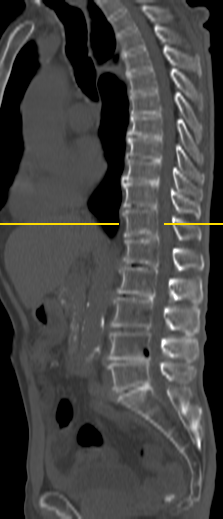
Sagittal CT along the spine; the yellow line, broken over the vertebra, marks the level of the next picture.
The line crosses the T12 vertebral body.
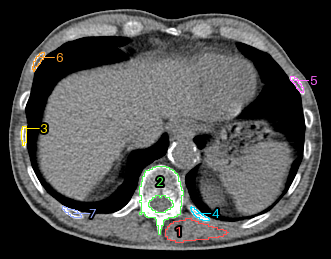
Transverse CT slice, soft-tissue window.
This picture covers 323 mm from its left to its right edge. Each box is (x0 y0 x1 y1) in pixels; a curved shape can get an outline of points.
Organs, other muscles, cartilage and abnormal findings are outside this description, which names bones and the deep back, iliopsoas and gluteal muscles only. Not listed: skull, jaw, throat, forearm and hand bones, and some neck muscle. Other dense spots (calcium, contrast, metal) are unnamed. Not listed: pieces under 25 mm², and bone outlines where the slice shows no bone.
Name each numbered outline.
1: left deep back muscles
2: T12 vertebra
3: right 9th rib
4: left 12th rib
5: left 7th rib
6: right 7th rib
7: right 11th rib
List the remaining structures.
Left 8th rib: (304 109 312 126)
Left 9th rib: (304 141 311 157)
Left 10th rib: (289 173 300 192)
Left 11th rib: (242 213 269 226)
Right 8th rib: (19 90 29 108)
Right 10th rib: (27 166 41 191)
Right 12th rib: (113 197 137 216)
Right deep back muscles: (93 217 154 239)